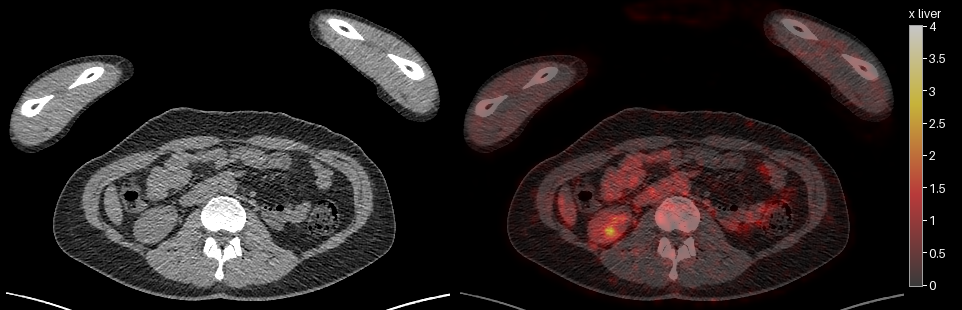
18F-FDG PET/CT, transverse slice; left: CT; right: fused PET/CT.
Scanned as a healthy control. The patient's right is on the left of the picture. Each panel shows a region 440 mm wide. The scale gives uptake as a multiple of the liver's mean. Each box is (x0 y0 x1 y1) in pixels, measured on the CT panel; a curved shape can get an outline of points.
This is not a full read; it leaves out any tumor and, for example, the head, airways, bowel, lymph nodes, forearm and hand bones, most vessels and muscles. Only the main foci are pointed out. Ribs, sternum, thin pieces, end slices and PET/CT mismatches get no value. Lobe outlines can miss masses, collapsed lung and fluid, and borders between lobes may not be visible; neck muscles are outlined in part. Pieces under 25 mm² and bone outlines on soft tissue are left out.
The slice passes through the abdomen.
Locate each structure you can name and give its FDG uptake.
| Structure | Location | Uptake |
|---|---|---|
| right kidney | (132 207 178 244) | mean uptake 1.2 times the liver's |
| liver | (103 184 122 226) | - |
| aorta | (220 179 237 195) | - |
| inferior vena cava | (203 191 213 198) | - |
| left deep back muscles | (228 249 290 285) | mean uptake 0.2 times the liver's |
| right deep back muscles | (151 249 213 284) | mean uptake 0.2 times the liver's |
| left psoas | (247 209 269 241) | mean uptake 0.2 times the liver's |
| right psoas | (181 209 198 239) | mean uptake 0.2 times the liver's |
| vertebrae (parts of two levels) | (201 197 244 231) and (204 237 215 253) and (230 237 241 255) and (208 245 223 278) and (224 246 235 259) | mean uptake 0.8 times the liver's |
Increased uptake in or close to the right kidney lies at (151 227 160 235); peak uptake 2.9 times the liver's mean.